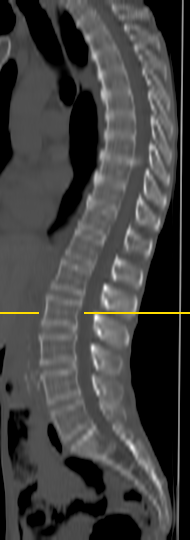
The yellow line on this side view shows where the following axial slice lies.
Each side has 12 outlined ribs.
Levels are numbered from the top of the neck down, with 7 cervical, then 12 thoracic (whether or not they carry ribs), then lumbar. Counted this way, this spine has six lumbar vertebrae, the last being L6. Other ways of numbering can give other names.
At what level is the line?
The line runs through the body of L3.
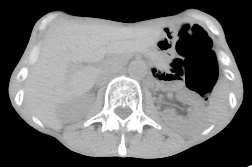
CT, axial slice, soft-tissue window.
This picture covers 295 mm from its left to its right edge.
Cross-sectional areas at the third lumbar vertebra:
Visceral fat: 7 cm²
Skeletal muscle: 83 cm², mean density 42 HU
Subcutaneous fat: 1 cm²